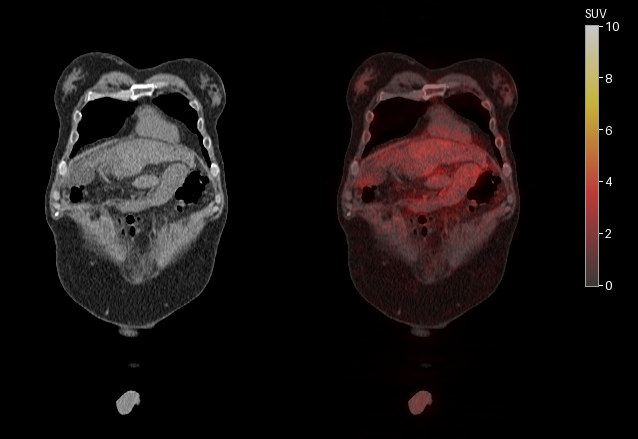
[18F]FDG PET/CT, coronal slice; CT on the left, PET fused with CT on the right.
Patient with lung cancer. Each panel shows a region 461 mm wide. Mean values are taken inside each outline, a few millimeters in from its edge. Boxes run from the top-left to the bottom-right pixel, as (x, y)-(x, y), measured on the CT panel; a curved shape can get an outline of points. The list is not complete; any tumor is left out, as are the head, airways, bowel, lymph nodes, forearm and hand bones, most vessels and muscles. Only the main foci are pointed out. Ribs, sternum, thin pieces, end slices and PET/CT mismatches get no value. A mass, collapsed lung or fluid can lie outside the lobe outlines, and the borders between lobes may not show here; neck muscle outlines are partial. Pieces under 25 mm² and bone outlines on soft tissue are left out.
The plane lies in the front part of the trunk.
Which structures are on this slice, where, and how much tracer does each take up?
Gallbladder, (68, 167)-(92, 183), SUVmean about 1.6. The liver is at (70, 139)-(192, 177) and (134, 176)-(152, 187) and (67, 176)-(70, 185), SUVmean about 2.1. Right middle lobe (72, 101)-(132, 155): SUVmean about 0.3. The left upper lobe is at (154, 94)-(195, 132) and (203, 148)-(209, 164) and (198, 135)-(200, 140), SUVmean about 0.2. Right upper lobe at (88, 99)-(111, 104). The stomach is at outline (173, 163) (184, 165) (186, 173) (181, 185) (173, 191) (165, 202) (151, 203) (139, 209) (126, 207) (129, 203) (138, 203) (153, 195) (163, 173), SUVmean about 2.4. The right ventricle is at (137, 109)-(178, 140), SUVmean about 1.6. Sternum at (130, 84)-(152, 98). Right ribs: (74, 113)-(81, 119) and (71, 133)-(73, 140) and (60, 161)-(64, 164). Left ribs: (196, 120)-(202, 128) and (206, 139)-(209, 145).